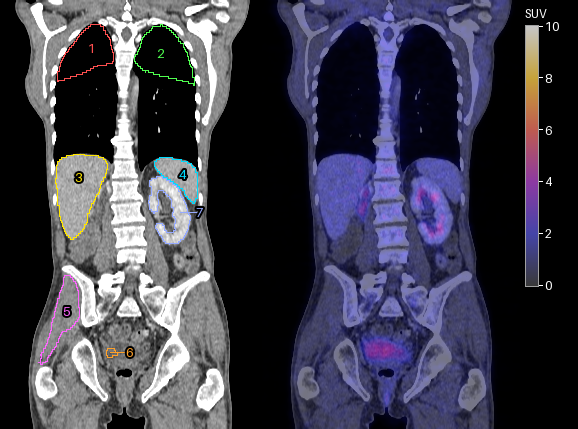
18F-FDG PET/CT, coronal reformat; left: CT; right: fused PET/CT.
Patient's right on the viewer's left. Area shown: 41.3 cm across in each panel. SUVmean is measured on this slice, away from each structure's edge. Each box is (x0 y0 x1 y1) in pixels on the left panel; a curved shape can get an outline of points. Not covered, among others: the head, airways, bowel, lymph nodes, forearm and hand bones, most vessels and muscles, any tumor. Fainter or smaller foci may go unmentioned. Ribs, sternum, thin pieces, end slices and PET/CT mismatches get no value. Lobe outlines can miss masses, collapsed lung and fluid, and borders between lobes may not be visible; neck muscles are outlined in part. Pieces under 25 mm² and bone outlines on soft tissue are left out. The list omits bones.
The plane lies in the back part of the trunk.
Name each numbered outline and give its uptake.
1: right upper lobe, SUVmean 0.3
2: left upper lobe, SUVmean 0.3
3: liver, SUVmean 1.8
4: spleen, SUVmean 1.7
5: right gluteus medius, SUVmean 0.8
6: urinary bladder
7: left kidney, SUVmean 2.3
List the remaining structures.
Left lower lobe: (132 62 197 169); SUVmean 0.3
Right lower lobe: (54 62 115 162); SUVmean 0.3
Aorta: (130 79 138 113)
Left deep back muscles: (132 0 148 18); SUVmean 1.1
Right deep back muscles: (106 0 122 18); SUVmean 1.2
Right gluteus maximus: (38 322 50 353) and (56 420 60 426)
Left gluteus medius: (184 281 223 364); SUVmean 0.8
Left gluteus minimus: (186 339 188 342)
Left psoas: outline 144,202 150,215 152,228 162,251 162,256 166,262 166,278 164,280 159,278 149,263 149,242 145,235 146,217 142,209; SUVmean 0.8
Left iliacus: (173 281 180 286)
Right psoas: (95 208 113 269); SUVmean 0.9
On PET there is increased uptake at (171 195 172 198), in or next to the left kidney (peak SUV 4.2 in this picture).